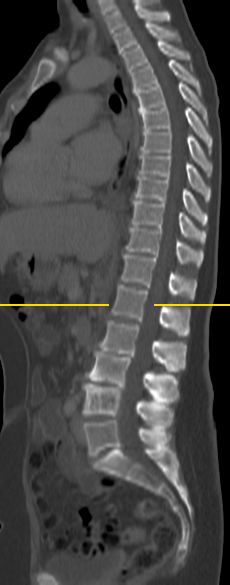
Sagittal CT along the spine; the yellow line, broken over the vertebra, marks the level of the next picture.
Level: L1.
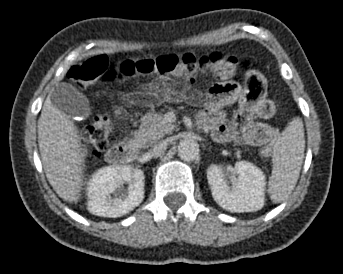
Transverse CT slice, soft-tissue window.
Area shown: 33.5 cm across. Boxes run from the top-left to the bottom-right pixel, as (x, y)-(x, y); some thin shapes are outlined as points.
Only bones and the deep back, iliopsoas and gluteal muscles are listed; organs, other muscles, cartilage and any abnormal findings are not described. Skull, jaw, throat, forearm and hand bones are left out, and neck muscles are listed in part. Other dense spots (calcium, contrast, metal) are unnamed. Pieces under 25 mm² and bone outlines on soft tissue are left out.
L1 vertebra at (143, 160)-(208, 220). The left 8th rib is at (283, 64)-(291, 78). The left 9th rib is at (300, 97)-(308, 115). Left 10th rib at (304, 150)-(311, 169). The left 11th rib is at (266, 204)-(285, 220). Left 12th rib at (220, 214)-(236, 221). Right 9th rib at (32, 97)-(40, 112). The right 10th rib is at (34, 153)-(40, 170). Right 11th rib at (64, 208)-(86, 223). Right 12th rib at (121, 217)-(134, 224). Left deep back muscles at (181, 214)-(245, 244). Right deep back muscles: (111, 216)-(171, 243).